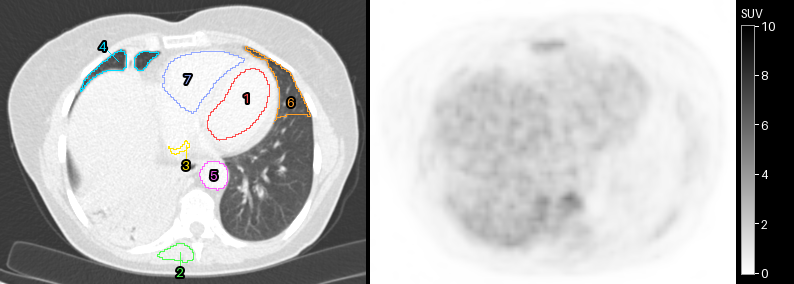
18F-FDG PET/CT, axial view (lung window); CT on the left, PET in inverted gray scale on the right.
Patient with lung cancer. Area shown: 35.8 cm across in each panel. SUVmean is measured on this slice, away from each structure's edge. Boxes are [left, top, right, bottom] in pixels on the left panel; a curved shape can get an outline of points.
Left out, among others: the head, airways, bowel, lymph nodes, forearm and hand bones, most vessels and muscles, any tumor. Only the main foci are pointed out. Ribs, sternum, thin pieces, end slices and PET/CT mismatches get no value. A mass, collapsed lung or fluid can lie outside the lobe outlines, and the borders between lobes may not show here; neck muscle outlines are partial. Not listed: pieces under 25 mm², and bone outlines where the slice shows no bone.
Level of the lung bases and upper abdomen.
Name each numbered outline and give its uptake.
1: left ventricle, SUVmean 1.8
2: right deep back muscles, SUVmean 0.8
3: inferior vena cava
4: right middle lobe
5: aorta, SUVmean 1.4
6: left upper lobe, SUVmean 0.6
7: right ventricle, SUVmean 1.5
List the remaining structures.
Liver: [70, 72, 156, 200]; SUVmean 2.1
Left lower lobe: [219, 115, 313, 240]; SUVmean 0.6
Right lower lobe: [67, 154, 77, 186]
Myocardium: outline 244,61 259,61 272,72 278,88 275,110 266,125 249,140 236,147 224,147 220,140 249,129 267,107 270,84 264,72 255,67 240,71 223,99 207,115 206,127 197,116 197,109 214,84; SUVmean 1.7
Left atrium: [199, 132, 215, 147]
Right atrium: [153, 86, 192, 147]; SUVmean 2.2
Left deep back muscles: [202, 243, 246, 262]; SUVmean 0.9
Sternum: [162, 35, 195, 47]
Vertebrae (parts of two levels): [176, 191, 213, 237] and [193, 243, 203, 257]; SUVmean 3.2
Right ribs: [82, 60, 99, 77] and [62, 94, 73, 114] and [59, 135, 64, 162] and [68, 191, 87, 227] and outline 177,219 180,226 165,246 152,251 133,251 133,249 156,241 173,227
Left ribs: [271, 57, 293, 71] and [305, 94, 315, 116] and [314, 146, 320, 173] and [282, 203, 309, 239] and [212, 219, 244, 246]